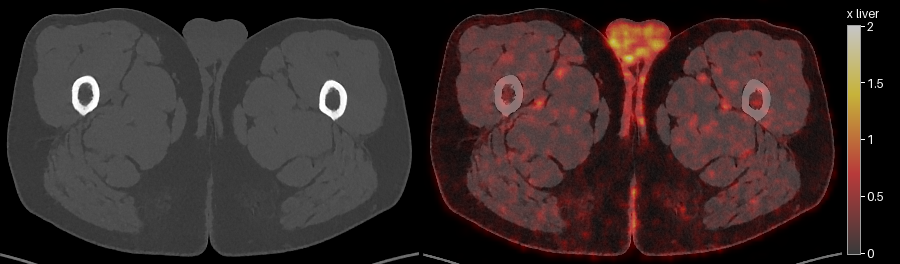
FDG PET/CT, transverse slice (bone window); CT on the left, PET fused with CT on the right.
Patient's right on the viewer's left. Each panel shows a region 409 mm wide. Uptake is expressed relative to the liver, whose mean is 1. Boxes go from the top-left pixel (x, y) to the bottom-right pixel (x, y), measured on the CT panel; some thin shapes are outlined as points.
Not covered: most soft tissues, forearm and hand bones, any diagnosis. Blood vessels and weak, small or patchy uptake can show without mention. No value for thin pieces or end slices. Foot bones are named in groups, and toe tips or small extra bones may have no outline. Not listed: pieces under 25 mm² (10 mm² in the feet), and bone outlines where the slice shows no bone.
Thigh level.
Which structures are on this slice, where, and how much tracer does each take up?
| Structure | Location |
|---|---|
| left gluteus maximus | (292, 145) to (369, 222) |
| right gluteus maximus | (50, 145) to (131, 222) |
| left femur | (319, 78) to (347, 120) |
| right femur | (70, 73) to (100, 115) |
Increased uptake between the thighs covers (183, 24) to (242, 66) (peak uptake 1.8 times the liver's mean).